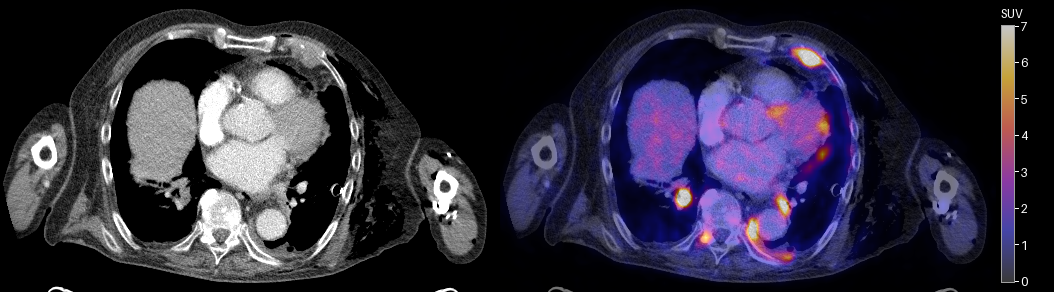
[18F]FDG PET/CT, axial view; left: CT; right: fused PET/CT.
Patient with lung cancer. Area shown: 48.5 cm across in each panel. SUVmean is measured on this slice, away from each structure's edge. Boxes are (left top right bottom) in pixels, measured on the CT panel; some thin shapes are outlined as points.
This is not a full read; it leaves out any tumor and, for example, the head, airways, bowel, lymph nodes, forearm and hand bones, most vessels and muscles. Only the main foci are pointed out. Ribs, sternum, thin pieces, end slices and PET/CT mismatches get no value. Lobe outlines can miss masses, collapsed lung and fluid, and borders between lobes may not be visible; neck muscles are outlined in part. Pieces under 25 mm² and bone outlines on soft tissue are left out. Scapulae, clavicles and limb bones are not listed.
Lower chest and upper abdomen.
[{"structure": "liver", "location": "(127 82 194 179)", "uptake": "SUVmean about 2.0"}, {"structure": "left lower lobe", "location": "(286 165 347 248)", "uptake": "SUVmean about 0.7"}, {"structure": "right lower lobe", "location": "outline 195,145 199,146 203,174 219,185 204,188 199,195 196,214 187,235 174,241 141,241 121,216 112,169 130,153 130,173 125,175 125,181 132,185 149,185 153,194 160,195 161,200 153,205 157,215 184,216 190,211 195,191 190,185 194,175 181,168", "uptake": "SUVmean about 0.7"}, {"structure": "right middle lobe", "location": "outline 174,40 199,40 224,54 240,57 215,68 203,80 196,102 188,86 176,79 151,78 135,88 123,117 126,147 130,152 112,165 112,128 124,83 147,52 160,43", "uptake": "SUVmean about 0.3"}, {"structure": "left upper lobe", "location": "(300 86 350 173)", "uptake": "SUVmean about 1.1"}, {"structure": "myocardium", "location": "(268 92 327 161)", "uptake": "SUVmean about 3.0"}, {"structure": "left atrium", "location": "(211 137 285 190)", "uptake": "SUVmean about 2.0"}, {"structure": "right atrium", "location": "(197 82 230 145)", "uptake": "SUVmean about 1.7"}, {"structure": "left ventricle", "location": "(261 109 313 151)", "uptake": "SUVmean about 2.3"}, {"structure": "right ventricle", "location": "(224 66 299 107)", "uptake": "SUVmean about 1.1"}, {"structure": "aorta", "location": "(224 100 262 139) and (258 209 285 239)", "uptake": "SUVmean about 1.8"}, {"structure": "left deep back muscles", "location": "(221 254 265 273)", "uptake": "SUVmean about 0.9"}, {"structure": "right deep back muscles", "location": "(175 249 213 268)", "uptake": "SUVmean about 0.9"}, {"structure": "sternum", "location": "(223 35 268 50)"}, {"structure": "vertebrae (parts of two levels)", "location": "(200 189 240 244) and (209 243 231 262)"}, {"structure": "right ribs", "location": "(111 83 120 108) and (101 125 110 142) and (103 160 111 184) and (114 212 139 248) and (175 222 201 250)"}, {"structure": "left ribs", "location": "(321 52 344 87) and (351 120 357 139) and (352 154 359 170) and (340 182 353 202) and (312 222 336 256) and outline 244,229 247,230 256,247 277,260 276,263 261,261 250,254 240,235"}]
Focal uptake in the lower chest or upper abdomen, left of the midline, next to a left rib, at (293 48 322 66): peak over SUV 7, where the scale ends. There is a focus of increased uptake in the chest, right of the midline, next to the right lower lobe (peak over SUV 7, where the scale ends), at (175 186 193 208). A focus of increased uptake lies in the lower chest or upper abdomen, left of the midline, next to a left rib and the aorta, at (246 218 259 243); peak over SUV 7, where the scale ends. There is a focus of increased uptake in the chest, left of the midline, next to the aorta and the left lower lobe (peak over SUV 7, where the scale ends), at (275 195 291 216). Focal uptake in the spine, at (201 232 210 242): peak SUV 6.1 in this picture. A focus of increased uptake lies in the lower chest or upper abdomen, left of the midline, at (282 251 292 259); peak SUV 5.2 in this picture.